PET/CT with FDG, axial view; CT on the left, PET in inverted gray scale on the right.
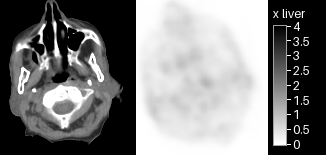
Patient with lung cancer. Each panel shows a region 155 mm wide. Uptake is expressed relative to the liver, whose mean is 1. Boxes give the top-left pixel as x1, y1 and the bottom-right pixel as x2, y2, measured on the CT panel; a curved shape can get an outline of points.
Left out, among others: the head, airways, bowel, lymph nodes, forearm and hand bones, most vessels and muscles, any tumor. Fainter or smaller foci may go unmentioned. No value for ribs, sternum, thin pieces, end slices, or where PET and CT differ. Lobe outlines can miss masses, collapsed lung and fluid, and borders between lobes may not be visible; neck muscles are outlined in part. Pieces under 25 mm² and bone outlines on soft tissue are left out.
Level of the upper cervical spine.
On this slice:
- Cervical vertebrae (parts of three levels): outline 59,86 74,87 82,97 86,95 87,89 92,92 87,97 76,101 70,97 66,89 60,88 54,91 53,102 46,106 43,103 44,95 and x1=54 y1=89 x2=66 y2=100 and x1=52 y1=112 x2=70 y2=125 and x1=61 y1=120 x2=67 y2=128